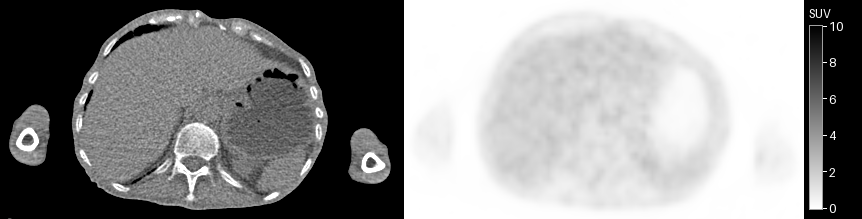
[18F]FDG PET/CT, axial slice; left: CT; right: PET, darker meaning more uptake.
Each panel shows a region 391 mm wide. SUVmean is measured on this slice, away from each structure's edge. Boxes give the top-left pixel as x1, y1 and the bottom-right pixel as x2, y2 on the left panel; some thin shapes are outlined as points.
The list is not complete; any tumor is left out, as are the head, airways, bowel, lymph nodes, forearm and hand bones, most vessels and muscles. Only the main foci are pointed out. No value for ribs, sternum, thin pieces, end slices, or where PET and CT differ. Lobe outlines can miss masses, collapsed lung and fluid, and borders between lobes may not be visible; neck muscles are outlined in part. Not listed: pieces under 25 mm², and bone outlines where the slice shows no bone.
Abdomen.
| Structure | Location | Uptake |
|---|---|---|
| left kidney | x1=234 y1=160 x2=250 y2=174 | - |
| liver | x1=83 y1=29 x2=271 y2=180 | SUVmean 1.8 |
| right middle lobe | x1=135 y1=26 x2=150 y2=32 | - |
| spleen | x1=259 y1=149 x2=305 y2=189 | SUVmean 1.6 |
| stomach | x1=222 y1=64 x2=313 y2=160 | SUVmean 0.7 |
| aorta | x1=194 y1=101 x2=219 y2=122 | SUVmean 1.7 |
| inferior vena cava | x1=180 y1=97 x2=190 y2=105 | - |
| left deep back muscles | x1=197 y1=180 x2=247 y2=206 | SUVmean 0.8 |
| right deep back muscles | x1=139 y1=177 x2=185 y2=199 | SUVmean 0.7 |
| left humerus | x1=362 y1=152 x2=384 y2=172 | SUVmean 0.6 |
| right humerus | x1=16 y1=127 x2=38 y2=151 | SUVmean 0.7 |
| vertebra | x1=172 y1=123 x2=218 y2=200 | SUVmean 1.3 |
| right ribs | x1=105 y1=40 x2=114 y2=54 and x1=89 y1=72 x2=97 y2=82 and x1=80 y1=93 x2=87 y2=103 and x1=75 y1=115 x2=81 y2=129 and x1=80 y1=150 x2=90 y2=165 and x1=155 y1=161 x2=170 y2=173 and x1=112 y1=183 x2=127 y2=189 | - |
| left ribs | x1=300 y1=60 x2=308 y2=74 and x1=311 y1=87 x2=316 y2=97 and x1=316 y1=107 x2=322 y2=117 and x1=316 y1=124 x2=321 y2=137 and x1=302 y1=160 x2=310 y2=174 and x1=220 y1=170 x2=241 y2=186 and x1=265 y1=192 x2=278 y2=199 | - |